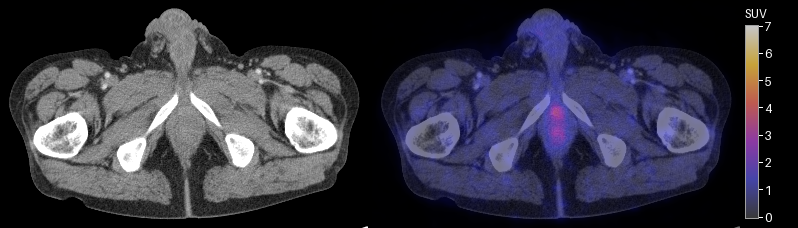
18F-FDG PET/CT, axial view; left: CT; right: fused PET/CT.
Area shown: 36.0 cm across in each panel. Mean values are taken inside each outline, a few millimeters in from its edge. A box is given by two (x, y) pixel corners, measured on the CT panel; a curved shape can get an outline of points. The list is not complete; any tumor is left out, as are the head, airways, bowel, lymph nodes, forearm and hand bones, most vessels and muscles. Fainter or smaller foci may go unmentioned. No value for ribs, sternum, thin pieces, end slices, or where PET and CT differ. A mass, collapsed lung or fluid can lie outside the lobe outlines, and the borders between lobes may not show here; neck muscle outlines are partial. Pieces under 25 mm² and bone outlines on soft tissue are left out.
Pelvic level.
On this slice:
Left gluteus maximus: (206, 156)-(329, 200); SUVmean 0.6
Right gluteus maximus: (42, 161)-(169, 202); SUVmean 0.6
Left iliopsoas: (274, 90)-(295, 109); SUVmean 0.7
Right iliopsoas: (74, 95)-(95, 115); SUVmean 0.8
Left ischium: (225, 133)-(253, 166); SUVmean 0.6
Left pubic bone: outline (191, 92) (210, 107) (221, 128) (217, 128) (206, 120) (205, 116) (196, 108) (191, 101)
Right ischium and pubic bone: outline (174, 95) (176, 105) (172, 111) (145, 135) (138, 168) (126, 171) (120, 165) (117, 150) (126, 142) (144, 136) (159, 110); SUVmean 0.6
Left femur: (285, 107)-(336, 152); SUVmean 0.6
Right femur: (34, 112)-(87, 157); SUVmean 0.5